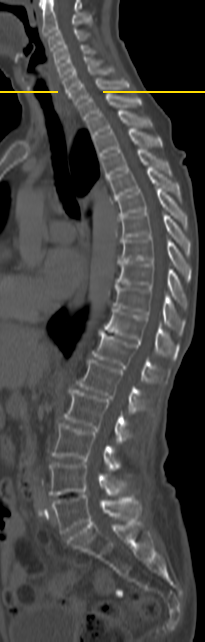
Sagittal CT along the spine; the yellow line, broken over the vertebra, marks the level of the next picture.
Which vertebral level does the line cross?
The slice is at C7.
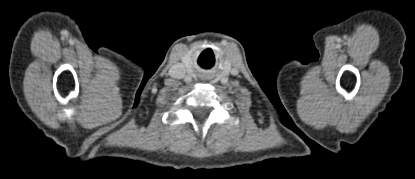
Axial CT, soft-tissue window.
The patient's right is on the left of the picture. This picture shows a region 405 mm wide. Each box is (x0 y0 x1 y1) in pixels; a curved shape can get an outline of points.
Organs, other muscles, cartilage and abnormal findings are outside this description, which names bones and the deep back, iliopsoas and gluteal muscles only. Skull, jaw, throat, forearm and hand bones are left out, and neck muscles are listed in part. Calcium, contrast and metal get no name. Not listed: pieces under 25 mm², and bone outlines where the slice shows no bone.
On this slice:
Part of C6: (196 83 212 88)
C7 vertebra: outline 196,86 207,88 204,91 212,89 220,99 219,105 232,103 227,115 221,121 212,122 204,136 202,128 215,106 188,104 186,98 175,104 176,100 199,88 and (187 117 197 130)
Part of T1: (162 111 192 124) and (225 116 235 124)
Left humerus: (336 65 359 100)
Right humerus: (53 64 78 105) and (63 108 72 113)
Right scapula: (65 113 71 117)
Left deep back muscles (part): (208 125 234 150)
Right deep back muscles (part): (165 125 194 150)